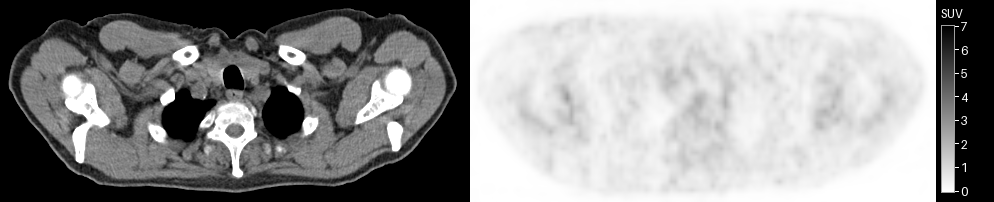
[18F]FDG PET/CT, axial slice; CT on the left, PET in inverted gray scale on the right.
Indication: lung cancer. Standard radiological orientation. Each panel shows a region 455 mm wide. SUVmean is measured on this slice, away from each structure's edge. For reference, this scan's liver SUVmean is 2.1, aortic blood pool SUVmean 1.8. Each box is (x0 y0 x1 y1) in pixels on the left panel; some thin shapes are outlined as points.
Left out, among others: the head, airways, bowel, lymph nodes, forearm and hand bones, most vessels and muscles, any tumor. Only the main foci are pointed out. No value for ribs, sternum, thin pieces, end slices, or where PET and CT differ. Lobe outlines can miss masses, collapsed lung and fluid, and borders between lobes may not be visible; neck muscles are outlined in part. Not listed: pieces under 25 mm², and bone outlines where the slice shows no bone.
Lower neck and top of the chest.
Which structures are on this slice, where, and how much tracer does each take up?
[{"structure": "left upper lobe", "location": "(263 89 302 136)", "uptake": "SUVmean 0.4, well below the liver"}, {"structure": "right upper lobe", "location": "(163 92 212 139)", "uptake": "SUVmean 0.3, well below the liver"}, {"structure": "left thyroid lobe", "location": "(234 54 257 79)", "uptake": "SUVmean 1.1, below the liver"}, {"structure": "right thyroid lobe", "location": "(209 54 233 84)", "uptake": "SUVmean 1.4, below the liver"}, {"structure": "left deep back muscles", "location": "(242 141 270 168)", "uptake": "SUVmean 1.0"}, {"structure": "right deep back muscles", "location": "(196 143 229 170)", "uptake": "SUVmean 1.2"}, {"structure": "left clavicle", "location": "(278 46 305 64)", "uptake": "SUVmean 0.7"}, {"structure": "right clavicle", "location": "(172 46 198 64)", "uptake": "SUVmean 0.9"}, {"structure": "left humerus", "location": "(381 67 411 104)", "uptake": "SUVmean 0.4"}, {"structure": "right humerus", "location": "(60 74 86 100)"}, {"structure": "left scapula", "location": "(355 80 397 122) and (385 121 403 150)", "uptake": "SUVmean 0.9"}, {"structure": "right scapula", "location": "(65 83 109 161)", "uptake": "SUVmean 1.1"}, {"structure": "vertebrae (parts of two levels)", "location": "(219 103 232 111) and outline 237,106 247,107 256,132 256,136 239,151 241,176 233,174 230,147 222,140 206,137 216,125 216,118 232,112", "uptake": "SUVmean 1.1"}, {"structure": "right ribs", "location": "(160 91 173 105) and (200 113 214 126) and (150 124 165 140)"}, {"structure": "left ribs", "location": "(288 86 299 94) and (302 118 316 134)"}]